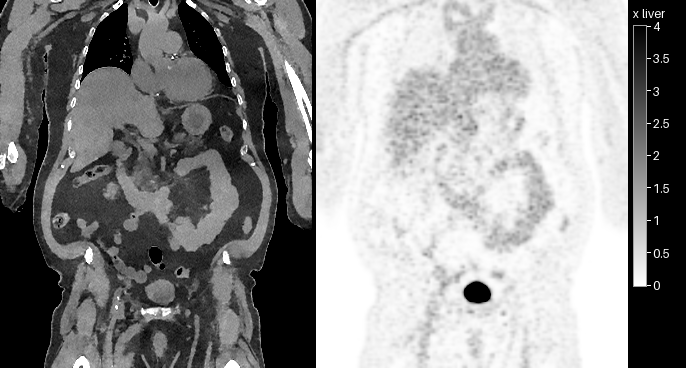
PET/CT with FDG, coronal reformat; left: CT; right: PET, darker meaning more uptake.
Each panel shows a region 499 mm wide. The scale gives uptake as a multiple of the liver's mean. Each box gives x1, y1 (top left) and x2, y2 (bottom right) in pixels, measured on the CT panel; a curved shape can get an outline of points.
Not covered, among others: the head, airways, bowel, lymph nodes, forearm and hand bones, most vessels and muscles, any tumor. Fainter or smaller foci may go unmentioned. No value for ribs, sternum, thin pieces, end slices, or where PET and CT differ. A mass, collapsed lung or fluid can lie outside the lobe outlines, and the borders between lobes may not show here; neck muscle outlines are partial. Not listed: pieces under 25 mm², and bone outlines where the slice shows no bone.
The plane lies in the middle of the trunk.
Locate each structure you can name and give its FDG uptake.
[{"structure": "urinary bladder", "location": "x1=145 y1=279 x2=174 y2=303", "uptake": "peak over 4 x liver, where the scale ends"}, {"structure": "right kidney", "location": "x1=103 y1=181 x2=117 y2=198"}, {"structure": "liver", "location": "x1=70 y1=65 x2=163 y2=170", "uptake": "here 1.0 times the whole liver's mean"}, {"structure": "right lower lobe", "location": "x1=81 y1=71 x2=87 y2=78"}, {"structure": "right middle lobe", "location": "x1=82 y1=46 x2=131 y2=72", "uptake": "mean uptake 0.3 times the liver's"}, {"structure": "left upper lobe", "location": "x1=179 y1=1 x2=231 y2=84", "uptake": "mean uptake 0.2 times the liver's"}, {"structure": "right upper lobe", "location": "x1=89 y1=3 x2=129 y2=48", "uptake": "mean uptake 0.2 times the liver's"}, {"structure": "pancreas", "location": "x1=133 y1=150 x2=154 y2=189 and x1=174 y1=133 x2=202 y2=150", "uptake": "mean uptake 0.5 times the liver's"}, {"structure": "stomach", "location": "x1=182 y1=103 x2=211 y2=134", "uptake": "mean uptake 0.7 times the liver's"}, {"structure": "myocardium", "location": "outline 185,55 196,56 203,60 212,76 211,89 199,99 174,99 169,97 165,89 164,79 177,94 191,95 204,89 206,76 198,64 191,60 172,63 178,56", "uptake": "mean uptake 0.8 times the liver's"}, {"structure": "right atrium", "location": "x1=130 y1=58 x2=162 y2=93", "uptake": "mean uptake 1.0 times the liver's"}, {"structure": "left ventricle", "location": "x1=164 y1=61 x2=205 y2=94", "uptake": "mean uptake 1.1 times the liver's"}, {"structure": "aorta", "location": "x1=140 y1=16 x2=167 y2=68", "uptake": "mean uptake 1.0 times the liver's"}, {"structure": "right external iliac or femoral artery", "location": "x1=110 y1=289 x2=120 y2=313"}, {"structure": "right femoral vein", "location": "x1=118 y1=303 x2=123 y2=312"}, {"structure": "inferior vena cava", "location": "x1=149 y1=95 x2=153 y2=99"}, {"structure": "portal and splenic vein", "location": "x1=136 y1=136 x2=156 y2=152 and x1=114 y1=121 x2=123 y2=128 and x1=170 y1=148 x2=176 y2=152", "uptake": "mean uptake 0.8 times the liver's"}, {"structure": "pulmonary artery", "location": "x1=161 y1=31 x2=179 y2=52", "uptake": "mean uptake 1.1 times the liver's"}, {"structure": "left iliopsoas", "location": "x1=211 y1=263 x2=221 y2=296", "uptake": "mean uptake 0.3 times the liver's"}, {"structure": "right iliopsoas", "location": "x1=93 y1=264 x2=109 y2=303", "uptake": "mean uptake 0.2 times the liver's"}, {"structure": "left ilium", "location": "x1=222 y1=250 x2=228 y2=263"}, {"structure": "left pubic bone near the pubic tubercle", "location": "x1=161 y1=307 x2=170 y2=316"}, {"structure": "right ilium", "location": "x1=84 y1=247 x2=92 y2=262"}, {"structure": "right pubic bone near the pubic tubercle", "location": "x1=140 y1=307 x2=157 y2=314"}, {"structure": "left femur", "location": "x1=224 y1=358 x2=240 y2=367"}, {"structure": "right femur", "location": "x1=72 y1=354 x2=89 y2=367", "uptake": "mean uptake 0.1 times the liver's"}, {"structure": "left humerus", "location": "outline 286,61 298,76 310,103 311,142 286,68 and x1=255 y1=0 x2=265 y2=4 and x1=309 y1=149 x2=311 y2=158", "uptake": "mean uptake 0.2 times the liver's"}, {"structure": "right humerus", "location": "x1=7 y1=141 x2=17 y2=162", "uptake": "mean uptake 0.2 times the liver's"}, {"structure": "left scapula", "location": "x1=245 y1=0 x2=251 y2=2"}, {"structure": "right ribs", "location": "x1=112 y1=0 x2=121 y2=9 and x1=100 y1=13 x2=107 y2=19 and x1=89 y1=29 x2=95 y2=35 and x1=83 y1=46 x2=87 y2=54 and x1=79 y1=66 x2=82 y2=73 and x1=75 y1=80 x2=79 y2=89 and x1=71 y1=98 x2=75 y2=107 and x1=68 y1=120 x2=70 y2=130 and x1=68 y1=148 x2=74 y2=157"}, {"structure": "left ribs", "location": "x1=186 y1=0 x2=195 y2=8 and x1=202 y1=13 x2=207 y2=19 and x1=214 y1=29 x2=218 y2=37 and x1=222 y1=46 x2=226 y2=55 and x1=225 y1=64 x2=229 y2=73 and x1=232 y1=78 x2=234 y2=85 and x1=237 y1=94 x2=241 y2=104 and x1=243 y1=120 x2=246 y2=129 and x1=240 y1=146 x2=246 y2=153"}]